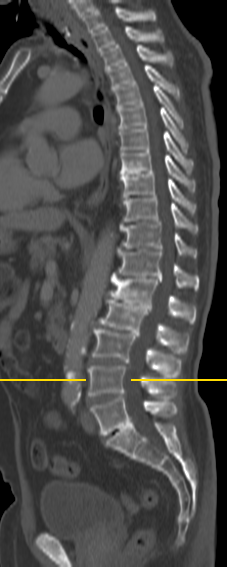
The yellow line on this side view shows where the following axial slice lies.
The line runs through the body of L4.
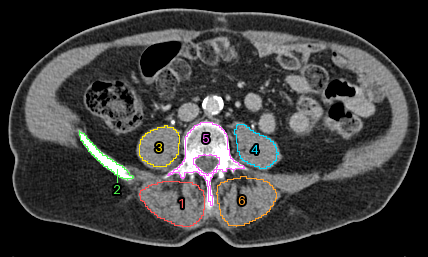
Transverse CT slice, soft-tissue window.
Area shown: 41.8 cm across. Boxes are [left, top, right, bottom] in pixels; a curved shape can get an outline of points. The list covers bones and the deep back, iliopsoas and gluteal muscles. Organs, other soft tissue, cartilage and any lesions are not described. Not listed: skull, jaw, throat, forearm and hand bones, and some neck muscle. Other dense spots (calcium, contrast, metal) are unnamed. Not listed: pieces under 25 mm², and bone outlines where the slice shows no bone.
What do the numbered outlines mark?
1: right paraspinal muscles
2: right iliac bone
3: right psoas muscle
4: left psoas muscle
5: L4
6: left paraspinal muscles